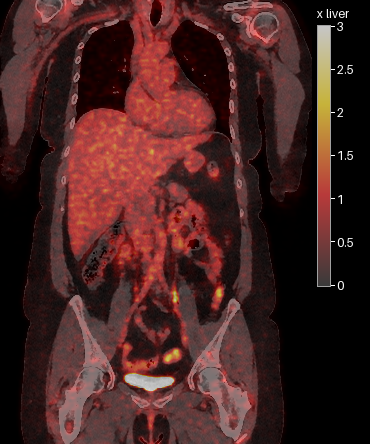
FDG PET/CT, coronal reformat; fused image.
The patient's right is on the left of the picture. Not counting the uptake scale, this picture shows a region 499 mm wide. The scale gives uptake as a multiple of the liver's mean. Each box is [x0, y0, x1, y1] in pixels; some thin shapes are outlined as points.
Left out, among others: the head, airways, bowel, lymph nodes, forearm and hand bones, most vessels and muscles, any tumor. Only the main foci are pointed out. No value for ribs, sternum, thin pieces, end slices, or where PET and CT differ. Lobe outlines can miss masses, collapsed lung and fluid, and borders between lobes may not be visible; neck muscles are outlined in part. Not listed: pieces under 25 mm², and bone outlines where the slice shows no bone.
The plane lies in the middle of the trunk.
Outlined structures:
Bladder: [126, 374, 174, 388]; peak above the display maximum of 3 x liver
Liver: [67, 108, 209, 259]; here 1.0 times the whole liver's mean
Lower lobe of the left lung: [216, 115, 230, 138]
Lower lobe of the right lung: outline 97,101 115,104 120,106 122,110 113,107 91,107 84,110 77,118 77,108 86,104 96,103
Middle lobe of the right lung: [77, 73, 127, 107]; about 0.2 x liver
Upper lobe of the left lung: [171, 20, 229, 118]; about 0.2 x liver
Upper lobe of the right lung: [80, 21, 132, 78]; about 0.2 x liver
Pancreas: [133, 196, 154, 227] and [168, 183, 187, 200]; about 0.7 x liver
Stomach with its contents: [183, 149, 204, 172]; about 0.9 x liver
Left lobe of the thyroid: [160, 0, 169, 24]
Right lobe of the thyroid: [141, 0, 150, 18]; about 0.7 x liver
Heart muscle: outline 176,88 192,88 199,91 210,106 212,120 203,132 196,134 175,133 171,132 165,124 160,105 167,111 175,124 182,129 199,129 207,119 206,110 200,99 189,93 172,94 171,91; about 0.6 x liver
Right atrium: [124, 81, 158, 124]; about 1.0 x liver
Left ventricle: [161, 91, 206, 129]; about 0.9 x liver
Right ventricle: [149, 109, 170, 134]; about 1.0 x liver
Aorta: [138, 43, 168, 99] and [154, 223, 165, 264]; about 1.0 x liver
Left iliac artery: outline 159,265 162,268 164,279 168,289 171,291 171,295 166,292 164,286 158,278 157,268 and [172, 299, 180, 319]
Right iliac artery: outline 151,270 154,270 154,275 148,289 135,306 127,322 131,305 138,297
Left common iliac vein: [151, 271, 160, 293]
Left iliac vein: [181, 331, 185, 347]
Right iliac vein: [117, 328, 126, 345]
IVC: [142, 241, 150, 264]
Portal or splenic vein: outline 140,190 150,191 152,194 160,196 161,198 173,201 173,204 170,205 162,200 155,199 150,195 142,197 138,193
Pulmonary artery: [158, 59, 173, 82]; about 1.0 x liver
Left gluteus medius: [230, 311, 250, 379]; about 0.3 x liver
Right gluteus medius: [49, 308, 74, 387]; about 0.3 x liver
Left gluteus minimus: [220, 331, 236, 380]; about 0.3 x liver
Right gluteus minimus: outline 75,323 78,324 81,331 83,345 81,360 78,367 67,376 67,379 63,380 68,373 75,345 73,337; about 0.3 x liver
Left iliopsoas muscle: [179, 286, 225, 357]; about 0.2 x liver
Right iliopsoas muscle: [85, 283, 129, 357]; about 0.2 x liver
Left iliac bone and acetabulum: outline 232,298 237,301 239,308 231,316 220,340 217,354 217,362 220,365 217,369 209,368 201,374 195,375 192,380 193,388 191,389 186,383 188,374 202,350 224,322 228,304; about 0.4 x liver
Left pubis: [153, 393, 171, 407]; about 0.5 x liver
Right iliac bone and acetabulum: outline 74,295 78,295 81,299 86,327 114,373 115,382 109,389 105,375 83,367 85,350 82,329 77,316 68,304; about 0.4 x liver
Right pubis: [130, 394, 149, 407]; about 0.6 x liver
Left clavicle: [224, 0, 254, 9]; about 0.2 x liver
Left femur: [198, 368, 249, 440]; about 0.3 x liver
Right femur: [58, 366, 103, 443]; about 0.3 x liver
Left humerus: [250, 10, 277, 42]; about 0.3 x liver
Right humerus: [35, 0, 62, 22]; about 0.4 x liver
Left scapula: [232, 10, 251, 35] and [253, 1, 271, 9]; about 0.5 x liver
Right scapula: [71, 0, 81, 4]
Right ribs: [104, 19, 118, 25] and [88, 28, 96, 33] and [77, 43, 82, 48] and [75, 56, 79, 63] and [73, 74, 79, 82] and [71, 95, 76, 104] and [70, 118, 74, 128] and [65, 148, 68, 155] and [62, 176, 64, 184]
Left ribs: [194, 23, 207, 29] and [216, 34, 222, 39] and [224, 49, 229, 55] and [228, 64, 232, 70] and [230, 79, 234, 88] and [229, 100, 232, 112] and [230, 125, 234, 139] and [235, 153, 238, 163] and [236, 180, 241, 188] and [240, 209, 242, 215]
There is also increased uptake at [166, 355, 170, 360], [217, 290, 220, 295] and [174, 350, 177, 354] (brightest of these: up to 2.4 x liver), outside the named organs.